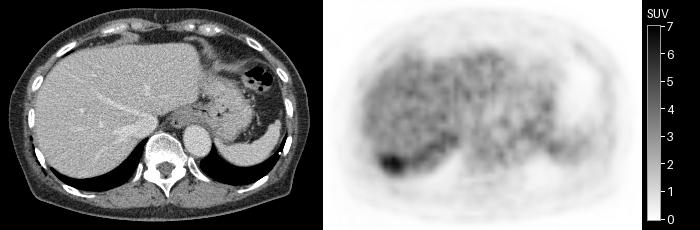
[18F]FDG PET/CT, axial slice; CT on the left, PET in inverted gray scale on the right.
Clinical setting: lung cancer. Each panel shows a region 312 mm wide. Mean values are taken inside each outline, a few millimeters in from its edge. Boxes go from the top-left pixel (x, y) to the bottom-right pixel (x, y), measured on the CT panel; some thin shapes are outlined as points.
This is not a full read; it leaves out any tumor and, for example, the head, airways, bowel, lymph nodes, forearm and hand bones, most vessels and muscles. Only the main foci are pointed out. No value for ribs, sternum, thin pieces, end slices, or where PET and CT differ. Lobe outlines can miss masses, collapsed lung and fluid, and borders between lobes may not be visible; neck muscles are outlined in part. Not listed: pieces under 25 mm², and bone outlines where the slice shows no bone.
Level of the lung bases and upper abdomen.
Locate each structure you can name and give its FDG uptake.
Outlined structures:
- Liver: (36, 42) to (210, 176); mean SUV 2.8 away from the foci
- Lower lobe of the left lung: (200, 148) to (278, 184); mean SUV 0.5
- Lower lobe of the right lung: outline (143, 140) (135, 169) (118, 186) (104, 190) (80, 189) (57, 176) (56, 173) (70, 181) (104, 176) (118, 168); mean SUV 0.6
- Spleen: (217, 120) to (281, 165); mean SUV 2.2
- Stomach with its contents: (194, 77) to (252, 142); mean SUV 2.1
- Aorta: (183, 125) to (210, 156); mean SUV 2.5
- IVC: (131, 116) to (156, 138); mean SUV 2.4
- Left paraspinal muscles: (173, 182) to (225, 206); mean SUV 0.7
- Right paraspinal muscles: (110, 183) to (161, 206); mean SUV 0.8
- Vertebrae (parts of two levels): (145, 133) to (187, 175) and (145, 173) to (184, 196)
- Right ribs: (57, 42) to (75, 55) and (33, 76) to (42, 89) and (28, 110) to (33, 125) and (36, 148) to (44, 167) and (133, 164) to (142, 180) and (63, 185) to (93, 196)
- Left ribs: (247, 37) to (261, 50) and (277, 68) to (287, 81) and (285, 99) to (292, 115) and (283, 136) to (290, 153) and (187, 158) to (209, 181) and (239, 176) to (267, 192)
A focus of increased uptake lies in the liver, at (57, 153) to (86, 173); SUV up to 6.7 here. Focal uptake in the liver, at (88, 133) to (123, 163): SUV up to 4.7 here. There is a focus of increased uptake in the liver (SUV up to 4.5 here), at (125, 137) to (133, 142).